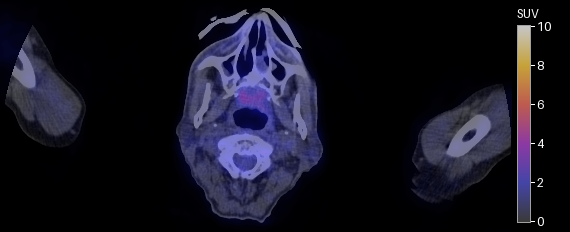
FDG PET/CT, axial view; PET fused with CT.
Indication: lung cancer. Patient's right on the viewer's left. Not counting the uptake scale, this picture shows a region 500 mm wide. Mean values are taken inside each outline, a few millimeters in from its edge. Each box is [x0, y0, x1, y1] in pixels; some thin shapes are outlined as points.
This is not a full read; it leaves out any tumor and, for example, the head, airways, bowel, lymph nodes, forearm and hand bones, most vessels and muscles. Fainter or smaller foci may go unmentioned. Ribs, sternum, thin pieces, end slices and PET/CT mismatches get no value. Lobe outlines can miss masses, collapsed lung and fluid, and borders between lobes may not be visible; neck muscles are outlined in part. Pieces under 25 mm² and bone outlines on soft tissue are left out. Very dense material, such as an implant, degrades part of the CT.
Level of the upper cervical spine.
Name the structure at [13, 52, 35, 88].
Right humerus, mean SUV 0.7.
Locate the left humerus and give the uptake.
At [447, 115, 491, 156]; mean SUV 0.7.
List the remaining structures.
Cervical vertebra: [218, 134, 271, 180]; mean SUV 1.6
Focal uptake at the level of the upper neck, near the midline, in front of the spine, at [239, 90, 265, 105]: SUV up to 3.4 here.